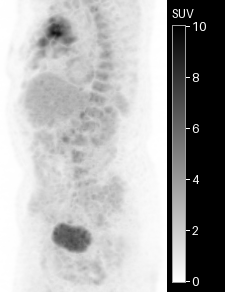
MIP of an FDG PET scan, seen from 60° left of the front (left anterior oblique), shoulders to thighs, in inverted gray scale.
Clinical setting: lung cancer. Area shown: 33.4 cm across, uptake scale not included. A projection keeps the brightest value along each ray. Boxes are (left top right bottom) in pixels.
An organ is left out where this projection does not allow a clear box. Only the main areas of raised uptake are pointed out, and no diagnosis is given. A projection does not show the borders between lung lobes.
[{"structure": "right thyroid lobe", "location": "(62 0 76 10)", "uptake": "projected value about SUV 2.3"}, {"structure": "liver", "location": "(21 71 95 135)", "uptake": "projected value about SUV 2.7"}, {"structure": "spleen", "location": "(99 89 129 120)", "uptake": "projected value about SUV 2.0"}, {"structure": "left kidney", "location": "(80 102 120 156)", "uptake": "peak SUV 3.9 in this picture"}, {"structure": "right kidney", "location": "(52 104 93 156)", "uptake": "peak SUV 4.9 in this picture"}, {"structure": "urinary bladder", "location": "(49 222 94 253)", "uptake": "peak SUV 7.3 in this picture"}]
An area of increased uptake lies in the chest, right of the midline, covering (35 15 77 57); peak SUV 9.2 in this picture.